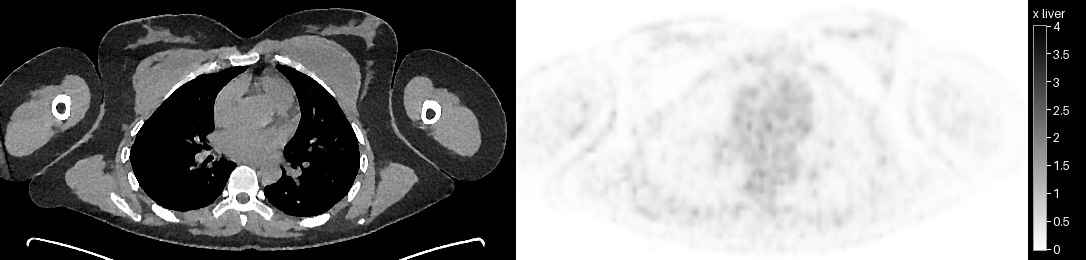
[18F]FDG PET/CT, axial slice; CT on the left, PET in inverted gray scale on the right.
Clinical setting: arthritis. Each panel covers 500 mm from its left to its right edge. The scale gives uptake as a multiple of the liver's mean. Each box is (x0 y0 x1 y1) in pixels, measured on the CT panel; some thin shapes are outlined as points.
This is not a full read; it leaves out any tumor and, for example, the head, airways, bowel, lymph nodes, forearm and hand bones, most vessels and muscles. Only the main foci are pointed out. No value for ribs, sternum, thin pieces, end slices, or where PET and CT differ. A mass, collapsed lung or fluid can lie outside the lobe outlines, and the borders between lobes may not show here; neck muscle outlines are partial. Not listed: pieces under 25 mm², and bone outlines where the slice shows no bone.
Chest.
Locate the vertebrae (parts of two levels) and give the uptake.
At (215 166 271 219) and (241 217 246 225); about 0.9 x liver.
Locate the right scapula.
At (112 194 140 220).
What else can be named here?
Middle lobe of the right lung: (130 83 221 154); about 0.2 x liver
Lower lobe of the left lung: (265 155 357 216); about 0.2 x liver
Left humerus: (422 100 441 124); about 0.2 x liver
Right paraspinal muscles: (203 210 239 231); about 0.2 x liver
Left paraspinal muscles: (248 213 285 232); about 0.3 x liver
Lower lobe of the right lung: (130 152 235 211); about 0.2 x liver
Right humerus: (52 94 69 119); about 0.2 x liver
Left ribs: (295 64 331 92) and (352 123 364 142) and (360 153 367 171) and (349 181 360 200) and (258 191 264 201) and (304 213 330 226)
Right ribs: (166 73 194 97) and (131 119 143 134) and (121 147 128 162) and (127 172 137 189) and (223 190 227 197) and (151 203 176 222)
Sternum: (229 52 259 65)
Upper lobe of the right lung: outline 233,66 241,70 223,84 219,82 182,107 155,113 179,86 198,75
Aorta: (238 100 269 128) and (259 163 281 185); about 0.8 x liver
Upper lobe of the left lung: (279 65 360 170); about 0.2 x liver
Left atrium: (221 129 277 158); about 0.8 x liver
Right ventricle: (257 73 294 109) and (234 78 248 91); about 0.8 x liver
Right atrium: (214 84 239 126); about 0.8 x liver